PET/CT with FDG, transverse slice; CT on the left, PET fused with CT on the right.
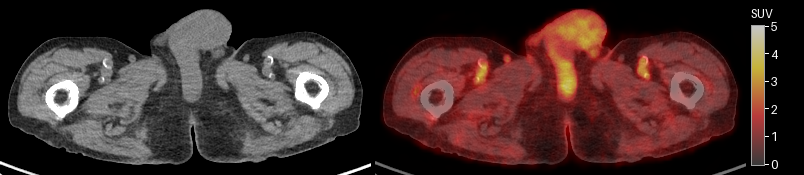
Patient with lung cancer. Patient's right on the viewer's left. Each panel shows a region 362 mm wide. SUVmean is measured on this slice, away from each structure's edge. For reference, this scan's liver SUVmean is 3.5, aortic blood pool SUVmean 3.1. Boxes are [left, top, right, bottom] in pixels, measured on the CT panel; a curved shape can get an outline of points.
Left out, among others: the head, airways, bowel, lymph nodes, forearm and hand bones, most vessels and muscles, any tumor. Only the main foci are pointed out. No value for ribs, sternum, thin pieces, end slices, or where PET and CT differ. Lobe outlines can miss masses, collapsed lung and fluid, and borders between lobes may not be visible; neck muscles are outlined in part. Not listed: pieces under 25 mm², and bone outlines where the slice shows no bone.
Upper thighs.
Anatomy and uptake:
Left gluteus maximus: [251, 116, 322, 150]; SUVmean about 1.1
Right gluteus maximus: [66, 121, 145, 155]; SUVmean about 1.2
Left femur: [295, 72, 328, 108]; SUVmean about 0.7
Right femur: [45, 80, 78, 117]; SUVmean about 0.7